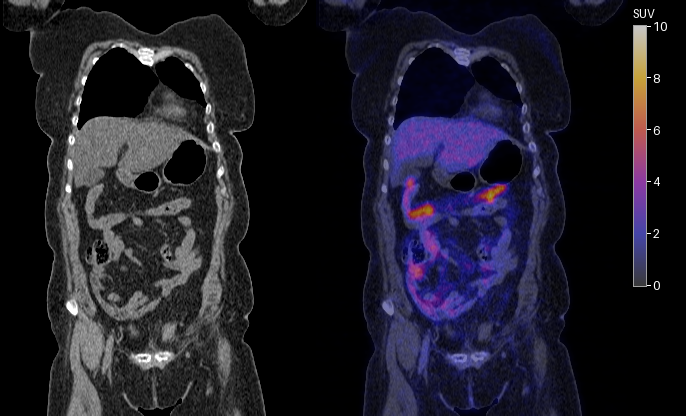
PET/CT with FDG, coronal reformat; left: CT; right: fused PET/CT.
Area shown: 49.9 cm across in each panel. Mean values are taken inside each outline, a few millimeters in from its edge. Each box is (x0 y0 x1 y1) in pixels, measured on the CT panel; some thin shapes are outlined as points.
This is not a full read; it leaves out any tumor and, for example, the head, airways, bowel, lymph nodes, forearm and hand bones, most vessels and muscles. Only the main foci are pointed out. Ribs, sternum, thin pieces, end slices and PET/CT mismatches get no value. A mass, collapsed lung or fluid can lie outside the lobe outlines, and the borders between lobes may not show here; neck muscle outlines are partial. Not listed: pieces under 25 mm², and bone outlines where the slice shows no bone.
The plane lies in the front part of the trunk.
Anatomy and uptake:
Gallbladder: (83 169 103 185); mean SUV 0.7 outside the focus, well below the liver
Liver: (73 116 191 186); mean SUV 2.4
Middle lobe of the right lung: (77 86 151 128); mean SUV 0.4, well below the liver
Upper lobe of the left lung: (157 58 204 104); mean SUV 0.2, well below the liver
Upper lobe of the right lung: (85 49 156 89); mean SUV 0.4, well below the liver
Stomach with its contents: (118 139 206 192); mean SUV 0.2; within 1 cm of its outline or inside it: SUV up to 7.7 here
Right ventricle: (161 99 184 117)
Right external iliac or femoral artery: (102 335 112 370)
Right iliopsoas muscle: (80 317 104 368); mean SUV 0.8
Left pubic bone near the pubic tubercle: (155 352 168 361)
Right pubic bone near the pubic tubercle: (134 354 149 363); mean SUV 1.5
Right iliac bone: (66 302 76 314)
Sternum: (137 47 153 65)
Right ribs: (112 45 114 48) and (93 58 97 63) and (82 77 86 85) and (77 97 81 104) and (73 118 78 125) and (69 137 73 143) and (68 159 71 170) and (65 184 69 190)
Left ribs: (185 64 191 70) and (200 82 204 93) and (205 105 209 113) and (206 124 212 132) and (213 142 218 151) and (218 167 222 175)
Focal uptake at the edge of the gallbladder, at (90 178 96 188): SUV up to 5.8 here.
Further areas of uptake in the abdomen or pelvis: (91 204 117 218), (161 191 183 203), (94 264 106 276) and (114 245 119 250); highest among them: SUV up to 8.8 here.